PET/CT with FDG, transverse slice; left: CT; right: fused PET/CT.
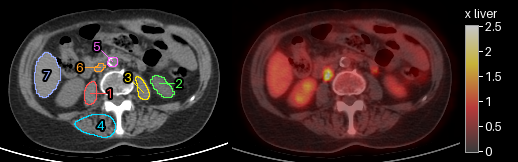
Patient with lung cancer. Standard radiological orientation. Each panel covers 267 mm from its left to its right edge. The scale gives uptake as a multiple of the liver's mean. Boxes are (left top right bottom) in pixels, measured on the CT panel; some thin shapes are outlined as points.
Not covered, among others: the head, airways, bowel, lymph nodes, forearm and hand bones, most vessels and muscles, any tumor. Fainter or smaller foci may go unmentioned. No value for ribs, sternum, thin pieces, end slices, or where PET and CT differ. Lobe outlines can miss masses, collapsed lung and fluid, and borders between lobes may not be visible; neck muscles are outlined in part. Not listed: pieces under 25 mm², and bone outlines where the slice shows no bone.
Abdomen.
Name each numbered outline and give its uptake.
1: right psoas muscle, about 0.3 x liver
2: left kidney
3: left psoas muscle
4: right paraspinal muscles, about 0.3 x liver
5: aorta
6: IVC
7: liver, here 1.0 times the whole liver's mean
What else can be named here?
Right kidney: (56 77 84 106); about 1.2 x liver
Left paraspinal muscles: (124 109 163 134); about 0.3 x liver
Vertebra: (100 71 133 94) and outline 107,102 115,106 119,106 123,102 129,103 129,108 124,109 120,114 121,134 116,132 116,114 113,110 106,109 105,103; about 0.6 x liver
There is also increased uptake at (93 72 97 78) (peak above the display maximum of 2.5 x liver).